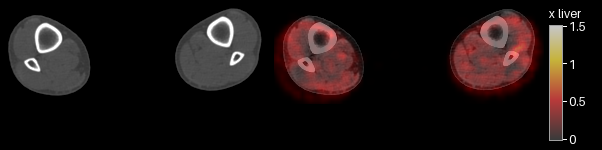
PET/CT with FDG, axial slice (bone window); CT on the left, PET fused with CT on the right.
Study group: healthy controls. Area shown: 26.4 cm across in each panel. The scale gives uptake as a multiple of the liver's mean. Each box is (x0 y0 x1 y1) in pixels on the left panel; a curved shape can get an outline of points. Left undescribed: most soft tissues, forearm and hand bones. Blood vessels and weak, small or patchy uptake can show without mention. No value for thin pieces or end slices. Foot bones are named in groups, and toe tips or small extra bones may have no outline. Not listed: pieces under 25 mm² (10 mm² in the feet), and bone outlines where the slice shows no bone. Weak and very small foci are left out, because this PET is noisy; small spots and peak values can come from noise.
Lower legs.
Left fibula: (229 50 244 65). The right fibula is at (24 57 40 72). The left tibia is at (206 16 234 47), mean uptake 0.1 times the liver's. Right tibia (34 22 62 53): mean uptake 0.2 times the liver's.